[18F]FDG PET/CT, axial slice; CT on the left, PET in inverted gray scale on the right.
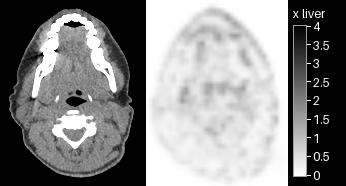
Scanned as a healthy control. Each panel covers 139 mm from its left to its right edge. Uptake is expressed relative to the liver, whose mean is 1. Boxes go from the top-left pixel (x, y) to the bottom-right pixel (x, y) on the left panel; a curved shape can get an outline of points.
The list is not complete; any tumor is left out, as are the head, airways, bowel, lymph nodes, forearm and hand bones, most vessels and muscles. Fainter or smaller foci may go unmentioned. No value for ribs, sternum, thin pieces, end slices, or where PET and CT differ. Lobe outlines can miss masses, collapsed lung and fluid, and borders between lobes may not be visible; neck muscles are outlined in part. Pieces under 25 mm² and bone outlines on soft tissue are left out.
Level of the middle cervical spine.
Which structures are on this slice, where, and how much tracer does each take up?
Cervical vertebra: (52, 116) to (94, 147)